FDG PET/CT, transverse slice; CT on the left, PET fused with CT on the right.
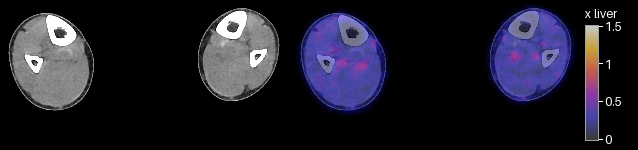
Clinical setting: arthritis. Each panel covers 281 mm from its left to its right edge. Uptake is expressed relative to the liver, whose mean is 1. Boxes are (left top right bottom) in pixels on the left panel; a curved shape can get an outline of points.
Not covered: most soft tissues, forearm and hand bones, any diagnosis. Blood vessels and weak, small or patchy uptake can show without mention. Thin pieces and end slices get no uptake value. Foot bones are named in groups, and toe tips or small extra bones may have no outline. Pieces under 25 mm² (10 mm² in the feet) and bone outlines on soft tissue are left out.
Lower legs.
The left fibula is at (250 48 266 67). Right fibula: (24 54 42 73). The left tibia is at (216 9 248 37), mean uptake 0.1 times the liver's. Right tibia (46 14 76 45): mean uptake 0.1 times the liver's.